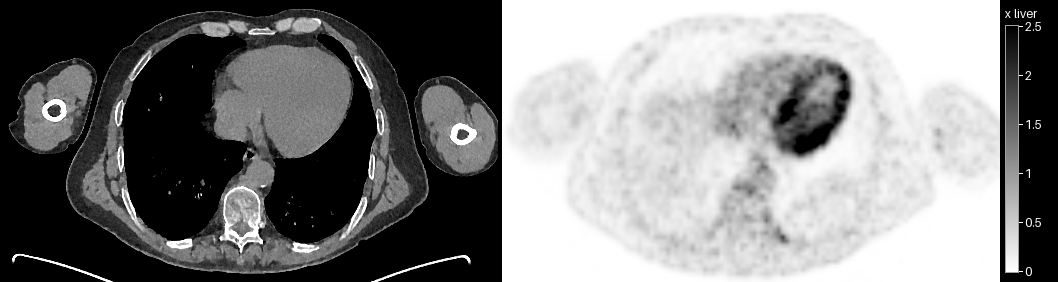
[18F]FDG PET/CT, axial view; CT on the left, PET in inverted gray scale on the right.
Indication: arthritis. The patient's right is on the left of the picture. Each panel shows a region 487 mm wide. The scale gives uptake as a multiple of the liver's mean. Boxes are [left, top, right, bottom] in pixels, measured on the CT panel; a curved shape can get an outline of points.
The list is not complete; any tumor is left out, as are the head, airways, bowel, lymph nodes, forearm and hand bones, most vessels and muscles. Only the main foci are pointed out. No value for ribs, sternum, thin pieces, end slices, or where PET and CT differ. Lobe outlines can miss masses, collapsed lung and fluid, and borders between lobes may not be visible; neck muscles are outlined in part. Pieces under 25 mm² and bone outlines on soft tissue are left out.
The slice passes through the chest.
On this slice:
- Left lower lobe: [265, 132, 372, 242]; mean uptake 0.2 times the liver's
- Right lower lobe: [122, 120, 246, 239]; mean uptake 0.3 times the liver's
- Right middle lobe: [122, 34, 241, 130]; mean uptake 0.2 times the liver's
- Left upper lobe: outline 321,34 338,40 360,72 376,117 373,139 350,131 337,131 353,102 353,68 319,38; mean uptake 0.2 times the liver's
- Myocardium: outline 321,56 334,58 348,72 350,105 339,128 319,148 303,155 286,154 267,134 264,113 292,75 304,64; mean uptake 2.0 times the liver's
- Right atrium: [217, 87, 259, 131]; mean uptake 0.8 times the liver's
- Left ventricle: [274, 66, 343, 145]; mean uptake 1.6 times the liver's
- Right ventricle: [232, 46, 323, 114]; mean uptake 0.8 times the liver's
- Aorta: [247, 160, 273, 187]; mean uptake 0.9 times the liver's
- Inferior vena cava: [215, 120, 246, 139]
- Left deep back muscles: [246, 246, 294, 263]; mean uptake 0.4 times the liver's
- Right deep back muscles: [192, 243, 236, 260]; mean uptake 0.4 times the liver's
- Left humerus: [451, 123, 476, 145]; mean uptake 0.3 times the liver's
- Right humerus: [41, 99, 66, 121]; mean uptake 0.2 times the liver's
- Sternum: [251, 29, 271, 34]
- Vertebra: [222, 186, 260, 227] and [221, 231, 261, 253]; mean uptake 0.7 times the liver's
- Right ribs: [130, 53, 149, 80] and [115, 101, 123, 125] and [118, 146, 123, 171] and [123, 189, 139, 225] and [166, 239, 192, 248]
- Left ribs: [355, 56, 373, 88] and [377, 109, 383, 134] and [369, 155, 374, 179] and [340, 198, 366, 239] and [291, 243, 319, 252]